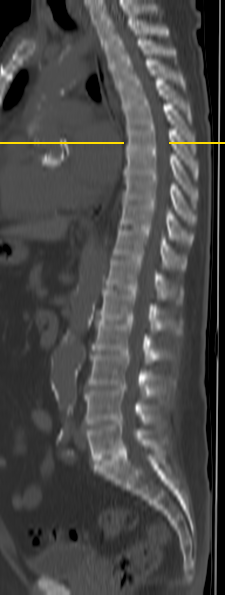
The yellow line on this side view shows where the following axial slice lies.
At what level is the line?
The slice is at T7.
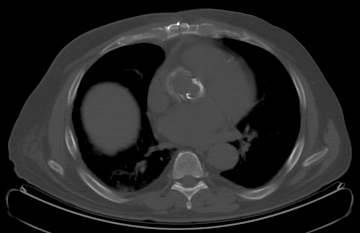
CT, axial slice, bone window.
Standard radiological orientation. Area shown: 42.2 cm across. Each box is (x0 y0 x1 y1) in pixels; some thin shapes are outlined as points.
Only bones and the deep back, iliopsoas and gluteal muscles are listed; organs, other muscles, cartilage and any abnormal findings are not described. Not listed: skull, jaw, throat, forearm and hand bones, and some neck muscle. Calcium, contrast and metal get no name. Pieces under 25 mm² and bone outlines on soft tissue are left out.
Part of T6: (187 201 190 208). T7 vertebra: (173 151 202 178) and (172 183 206 199). Left 4th rib at (243 36 271 51). Left 5th rib: (292 74 305 108). Left 6th rib at (286 141 303 172). Left 7th rib at (239 185 275 199). Right 4th rib: (100 40 123 54). Right 5th rib: (68 70 82 105). Right 6th rib: (65 130 76 156). The right 7th rib is at outline 82,172 116,197 127,200 117,202 99,194 84,181 80,174. Sternum: (167 23 199 36). Left scapula at (303 149 326 165). Right scapula: (49 161 63 173). Left deep back muscles at (193 191 230 208). Right deep back muscles: (149 192 184 208).